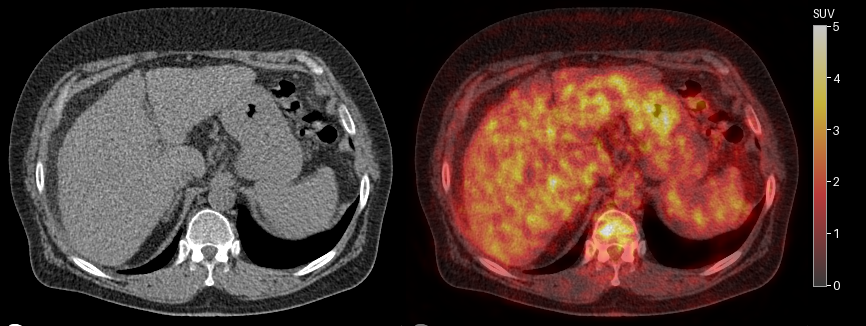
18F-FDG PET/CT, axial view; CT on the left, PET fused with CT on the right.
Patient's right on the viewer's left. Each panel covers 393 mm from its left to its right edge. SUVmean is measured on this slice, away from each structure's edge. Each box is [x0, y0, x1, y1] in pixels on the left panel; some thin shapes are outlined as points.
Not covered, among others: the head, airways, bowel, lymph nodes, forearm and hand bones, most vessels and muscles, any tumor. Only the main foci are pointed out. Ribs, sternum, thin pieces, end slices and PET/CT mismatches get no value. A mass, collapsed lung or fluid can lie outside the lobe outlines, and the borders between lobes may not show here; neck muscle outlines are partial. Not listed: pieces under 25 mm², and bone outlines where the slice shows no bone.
Lower chest and upper abdomen.
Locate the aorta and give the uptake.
At [207, 186, 235, 209]; SUVmean 2.1, similar to the liver.
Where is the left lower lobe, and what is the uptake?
Outline 355,201 348,225 337,242 328,251 306,262 286,268 259,265 242,245 238,229 241,209 258,229 272,238 303,241 319,233 331,232; SUVmean 0.2, well below the liver.
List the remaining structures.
Portal and splenic vein: [152, 144, 160, 154]
Right lower lobe: outline 178,235 174,252 163,265 152,271 130,272 151,263 172,245
Liver: [56, 64, 255, 266]; SUVmean 2.4
Right deep back muscles: [136, 267, 205, 297]; SUVmean 0.9
Vertebrae (parts of two levels): [186, 210, 232, 262] and [206, 264, 212, 285]; SUVmean 3.2
Spleen: [255, 167, 338, 237]; SUVmean 2.1, similar to the liver
Stomach: [219, 86, 303, 189]; SUVmean 2.4; within 1 cm of its outline or inside it: peak SUV 5.0 in this picture
Right ribs: [36, 161, 43, 189] and [176, 240, 189, 262] and [73, 258, 104, 275]
Left ribs: [341, 106, 354, 132] and [361, 173, 368, 206] and [231, 241, 239, 254] and [295, 250, 335, 274]
Inferior vena cava: [175, 173, 191, 188]
Right adrenal gland: [162, 192, 181, 220]
Left deep back muscles: [216, 266, 280, 295]; SUVmean 0.8